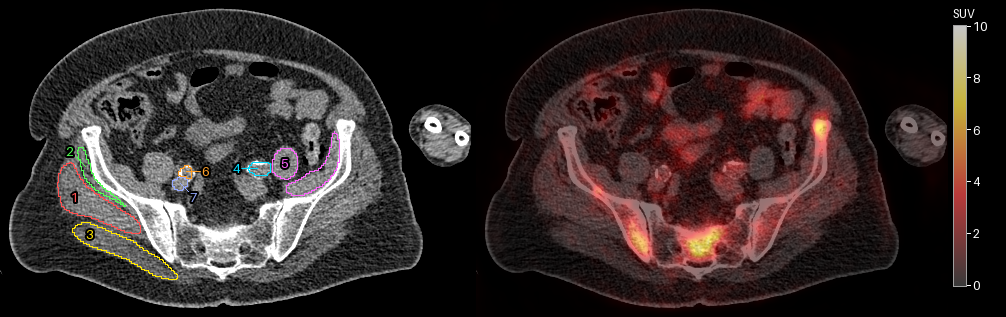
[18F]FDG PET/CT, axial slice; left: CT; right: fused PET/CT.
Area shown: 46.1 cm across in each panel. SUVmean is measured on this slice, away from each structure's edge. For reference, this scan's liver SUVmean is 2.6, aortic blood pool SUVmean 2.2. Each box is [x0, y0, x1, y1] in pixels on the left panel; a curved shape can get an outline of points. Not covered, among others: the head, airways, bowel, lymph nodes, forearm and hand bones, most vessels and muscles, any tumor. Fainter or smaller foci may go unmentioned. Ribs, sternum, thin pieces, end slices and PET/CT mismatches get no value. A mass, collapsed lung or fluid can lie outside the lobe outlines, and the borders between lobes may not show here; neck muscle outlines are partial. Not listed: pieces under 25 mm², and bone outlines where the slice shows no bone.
The slice passes through the pelvis.
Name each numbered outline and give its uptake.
1: right gluteus medius, mean SUV 0.7
2: right gluteus minimus
3: right gluteus maximus, mean SUV 0.5
4: left iliac artery
5: left psoas and iliacus, mean SUV 0.8
6: right iliac artery
7: right iliac vein
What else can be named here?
Left iliac vein: [238, 176, 267, 196]; mean SUV 1.7, below the liver
Right paraspinal muscles: [198, 270, 210, 273]
Left gluteus maximus: outline 337,227 347,230 340,243 312,259 302,269 283,272 284,265 309,240; mean SUV 0.4
Left gluteus medius: outline 361,145 373,153 377,163 377,189 373,198 357,212 306,235 306,225 321,205 354,179; mean SUV 1.1
Right iliopsoas muscle: [103, 148, 174, 196]; mean SUV 0.8
Left iliac bone: outline 338,119 353,120 354,123 348,175 314,203 293,249 277,261 272,255 272,244 280,203 291,197 308,196 334,175 340,162; mean SUV 2.0 outside the focus
Right iliac bone: outline 92,125 100,128 97,141 111,175 127,190 165,203 163,210 170,220 173,240 170,261 151,243 137,211 95,178 81,133 83,128; mean SUV 1.8 away from the focus
Sacrum: [166, 203, 280, 278]; mean SUV 1.3 away from the focus
There is a focus of increased uptake in the sacrum (SUV up to 8.1 here), at [208, 227, 248, 258]. There is a focus of increased uptake in the left iliac bone (SUV up to 7.1 here), at [338, 116, 350, 141]. A focus of increased uptake lies in the right iliac bone, at [153, 222, 172, 254]; SUV up to 6.1 here.